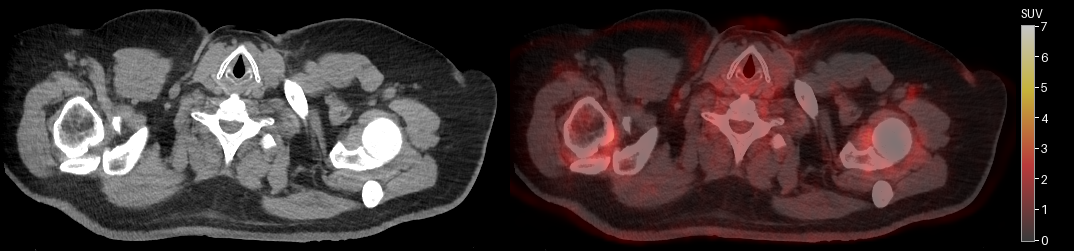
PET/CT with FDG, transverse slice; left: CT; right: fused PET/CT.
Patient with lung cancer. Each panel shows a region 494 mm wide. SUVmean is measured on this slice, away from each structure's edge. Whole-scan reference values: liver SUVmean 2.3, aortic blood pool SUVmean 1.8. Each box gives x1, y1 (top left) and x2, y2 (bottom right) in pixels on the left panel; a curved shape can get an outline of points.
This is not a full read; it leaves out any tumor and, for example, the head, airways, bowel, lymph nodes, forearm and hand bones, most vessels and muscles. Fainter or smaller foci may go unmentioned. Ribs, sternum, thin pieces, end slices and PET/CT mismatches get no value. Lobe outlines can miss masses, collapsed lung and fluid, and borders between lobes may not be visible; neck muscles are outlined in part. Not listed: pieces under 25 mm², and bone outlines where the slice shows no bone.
The slice passes through the lower neck.
| Structure | Location | Uptake |
|---|---|---|
| left deep back muscles (part) | x1=236 y1=143 x2=266 y2=182 | SUVmean 1.0 |
| right deep back muscles (part) | x1=190 y1=136 x2=219 y2=171 | SUVmean 1.0 |
| left clavicle | x1=285 y1=81 x2=307 y2=122 | SUVmean 0.8 |
| right clavicle | x1=102 y1=129 x2=146 y2=173 | SUVmean 1.0 |
| left humerus | x1=360 y1=117 x2=402 y2=163 | SUVmean 0.6 |
| right humerus | x1=54 y1=96 x2=102 y2=157 | SUVmean 1.1 |
| left scapula | x1=330 y1=141 x2=382 y2=170 and x1=362 y1=180 x2=383 y2=206 | SUVmean 1.1 |
| right scapula | x1=61 y1=154 x2=100 y2=173 and x1=113 y1=118 x2=118 y2=128 | SUVmean 1.5 |
| vertebrae (parts of three levels) | x1=220 y1=97 x2=244 y2=112 and outline 195,112 215,116 219,127 227,134 241,129 244,122 235,118 244,113 254,121 271,118 273,122 244,138 227,164 219,138 210,126 193,117 and x1=218 y1=112 x2=228 y2=118 and x1=264 y1=136 x2=273 y2=147 | SUVmean 1.4 |